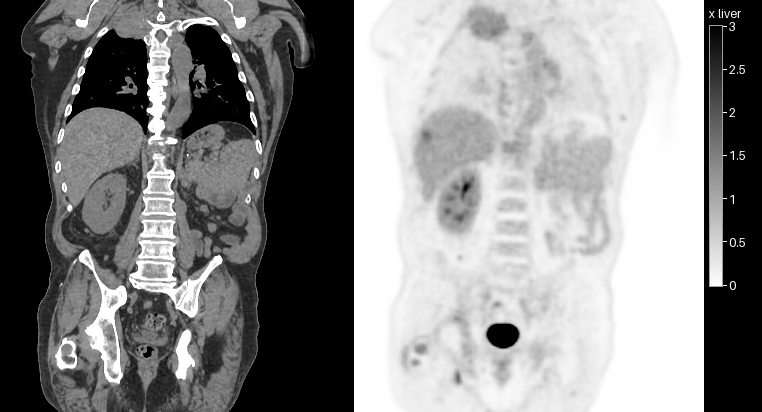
PET/CT with FDG, coronal slice; CT on the left, PET in inverted gray scale on the right.
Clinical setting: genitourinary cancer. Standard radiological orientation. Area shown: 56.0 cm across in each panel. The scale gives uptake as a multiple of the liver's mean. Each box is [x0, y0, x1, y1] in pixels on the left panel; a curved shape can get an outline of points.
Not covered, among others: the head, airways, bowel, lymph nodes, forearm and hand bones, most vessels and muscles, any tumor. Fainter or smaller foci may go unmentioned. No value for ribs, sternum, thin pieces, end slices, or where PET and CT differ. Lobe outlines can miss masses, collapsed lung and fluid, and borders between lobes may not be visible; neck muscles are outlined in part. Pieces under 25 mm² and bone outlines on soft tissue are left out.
The plane lies in the back part of the trunk.
Right adrenal: [130, 158, 138, 169]. Right kidney [82, 174, 125, 234]: about 1.4 x liver. Liver [61, 108, 142, 206]: mean uptake on this slice 1.0 times the whole liver's mean. The lower lobe of the left lung is at [183, 45, 254, 138], about 0.4 x liver. Lower lobe of the right lung [67, 54, 148, 134]: about 0.4 x liver. Upper lobe of the left lung outline 191,25 204,26 216,32 229,50 238,81 224,66 213,61 212,58 200,50 195,50 185,42 186,31: about 0.3 x liver. The upper lobe of the right lung is at [87, 32, 145, 66], about 0.4 x liver. The spleen is at [186, 139, 254, 193], about 0.8 x liver. The stomach with its contents is at [187, 125, 224, 149], about 0.6 x liver. Aorta, [165, 45, 191, 132], about 0.9 x liver. Left paraspinal muscles, [165, 0, 183, 21], about 0.4 x liver. The right paraspinal muscles are at [140, 0, 157, 22], about 0.6 x liver. Left gluteus maximus [194, 330, 240, 411]: about 0.3 x liver. The right gluteus maximus is at [59, 377, 85, 411], about 0.2 x liver. Left gluteus medius, [203, 265, 235, 335], about 0.2 x liver. Right gluteus medius [57, 265, 88, 341]: about 0.3 x liver. The right gluteus minimus is at outline 90,283 95,284 98,290 99,308 95,319 85,328 81,338 73,338 79,332 80,325 89,311, about 0.3 x liver. The left psoas muscle is at [174, 198, 194, 267], about 0.2 x liver. Left iliopsoas muscle: [190, 268, 203, 278]. Right psoas muscle [115, 198, 141, 270]: about 0.2 x liver. Right iliopsoas muscle [96, 265, 119, 286]: about 0.4 x liver. Left iliac bone, outline 217,255 220,255 222,261 201,284 197,295 195,314 190,317 178,308 188,291 188,282 189,280 194,282 199,279 209,262, about 0.6 x liver. The left pelvic bone is at [176, 330, 194, 379], about 0.6 x liver. The right iliac bone, acetabulum and ischium are at outline 84,249 88,249 90,260 101,281 109,289 114,290 119,286 121,298 124,302 115,309 113,314 119,346 119,370 121,372 119,383 109,382 103,370 105,362 103,361 102,353 91,345 91,337 87,328 98,316 102,303 102,293 90,268 79,260 79,255, about 0.6 x liver. Sacrum, [132, 282, 187, 305] and [120, 286, 125, 301], about 0.4 x liver. Right femur [55, 339, 76, 368] and [88, 337, 94, 346]: about 0.7 x liver. Left scapula at outline 223,0 231,1 230,3 236,18 243,16 245,19 244,25 241,28 236,27 236,22 232,14 230,4. The right scapula is at outline 93,0 98,0 90,7 91,11 89,12 86,25 84,27 79,27 76,24 77,19 84,19 86,17 90,8 89,6 91,5. Vertebrae (parts of 16 levels), [159, 0, 162, 6] and [157, 12, 165, 20] and [143, 21, 180, 31] and [150, 29, 169, 53] and [148, 53, 169, 66] and [149, 67, 168, 81] and [159, 84, 165, 94] and [154, 100, 161, 107] and [155, 110, 161, 115] and [154, 123, 164, 134] and [149, 158, 169, 173] and [147, 174, 171, 194] and [143, 198, 173, 215] and [142, 220, 174, 237] and [139, 240, 174, 260] and [137, 261, 173, 281], about 0.6 x liver. Right ribs at [97, 28, 107, 36] and [144, 37, 149, 44] and [85, 47, 91, 58] and [78, 66, 84, 77] and [72, 85, 78, 93] and [64, 104, 71, 116] and [58, 129, 63, 143] and [56, 161, 60, 172] and [62, 183, 66, 191] and [68, 205, 71, 210]. Left ribs: [181, 18, 218, 30] and [222, 34, 230, 43] and [232, 53, 240, 62] and [238, 72, 245, 83] and [247, 91, 253, 100] and [251, 111, 256, 127] and [256, 141, 261, 153] and [254, 169, 258, 178] and [246, 195, 250, 201].
On PET there is increased uptake at [108, 182, 116, 197], in or next to the right kidney (peak above the display maximum of 3 x liver).
Further areas of uptake in the abdomen or pelvis: [132, 324, 165, 348]; peak above the display maximum of 3 x liver.